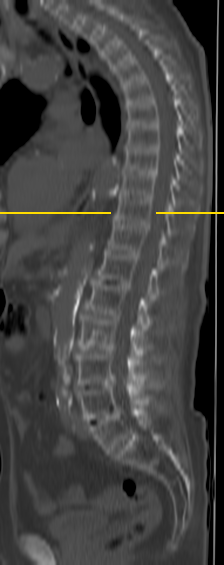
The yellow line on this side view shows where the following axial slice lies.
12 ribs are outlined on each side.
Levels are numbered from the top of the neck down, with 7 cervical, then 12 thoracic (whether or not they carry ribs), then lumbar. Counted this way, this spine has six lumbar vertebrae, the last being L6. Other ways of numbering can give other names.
The slice is at T11.
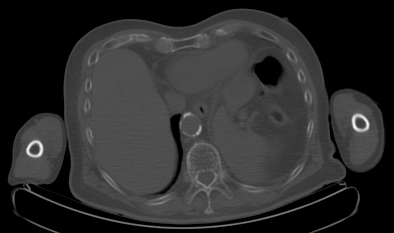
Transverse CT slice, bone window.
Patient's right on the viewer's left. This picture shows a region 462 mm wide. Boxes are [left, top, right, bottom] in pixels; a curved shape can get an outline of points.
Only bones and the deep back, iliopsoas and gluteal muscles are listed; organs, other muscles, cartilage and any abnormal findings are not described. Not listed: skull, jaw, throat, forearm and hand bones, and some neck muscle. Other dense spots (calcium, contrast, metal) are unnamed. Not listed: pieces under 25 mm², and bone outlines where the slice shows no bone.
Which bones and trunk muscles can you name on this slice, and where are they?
| Structure | Location |
|---|---|
| part of T10 | [205, 206, 212, 213] |
| T11 vertebra | [185, 142, 232, 202] |
| left 5th rib | [261, 31, 277, 41] |
| left 6th rib | [287, 49, 296, 62] |
| left 7th rib | [298, 70, 304, 82] |
| left 8th rib | [305, 91, 311, 104] |
| left 9th rib | [307, 121, 312, 136] |
| left 10th rib | [286, 164, 303, 183] |
| left 11th rib | [240, 184, 263, 192] |
| right 5th rib | [105, 40, 111, 44] |
| right 6th rib | [88, 51, 97, 65] |
| right 7th rib | [85, 79, 91, 92] |
| right 8th rib | [84, 100, 89, 112] |
| right 9th rib | [86, 128, 92, 144] |
| right 10th rib | [101, 171, 122, 192] |
| right 11th rib | [149, 195, 171, 204] |
| sternum | [167, 35, 201, 51] |
| left humerus | [351, 112, 368, 132] |
| right humerus | [26, 139, 43, 158] |
| left deep back muscles | [212, 192, 257, 210] |
| right deep back muscles | [166, 196, 204, 212] |